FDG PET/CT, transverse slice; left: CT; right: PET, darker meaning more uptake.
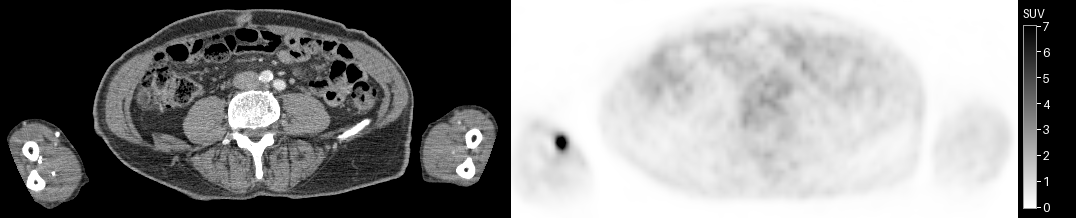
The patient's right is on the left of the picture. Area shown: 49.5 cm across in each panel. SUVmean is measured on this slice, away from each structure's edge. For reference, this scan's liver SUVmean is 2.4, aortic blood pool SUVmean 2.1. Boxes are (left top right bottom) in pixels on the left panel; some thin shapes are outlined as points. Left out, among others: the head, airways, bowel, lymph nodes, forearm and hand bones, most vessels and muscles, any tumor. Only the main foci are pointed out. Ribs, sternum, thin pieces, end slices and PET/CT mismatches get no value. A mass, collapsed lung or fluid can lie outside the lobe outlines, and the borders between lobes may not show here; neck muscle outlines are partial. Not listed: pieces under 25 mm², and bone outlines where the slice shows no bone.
Lower abdomen, at the iliac crests.
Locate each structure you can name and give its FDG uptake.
Left common iliac artery: (273 80 285 89). Right common iliac artery: (259 70 272 82). The inferior vena cava is at (235 72 255 88). The left deep back muscles are at (266 144 323 188), SUVmean 0.9. Right deep back muscles, (193 150 254 189), SUVmean 0.8. Left psoas, (283 93 326 131), SUVmean 0.9. Right psoas, (186 97 225 142), SUVmean 0.8. The left ilium is at (338 120 369 139). Vertebra, (229 90 278 128) and outline 227,133 238,133 255,144 266,135 271,135 271,145 267,145 260,155 262,176 256,176 255,160 246,146 239,146 234,137 228,143 223,143, SUVmean 2.1.
There is a focus of increased uptake in or next to an elbow, forearm or hand (peak above SUV 7, the top of the scale), at (44 135 56 150).